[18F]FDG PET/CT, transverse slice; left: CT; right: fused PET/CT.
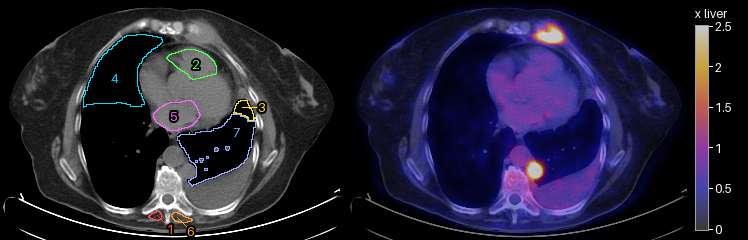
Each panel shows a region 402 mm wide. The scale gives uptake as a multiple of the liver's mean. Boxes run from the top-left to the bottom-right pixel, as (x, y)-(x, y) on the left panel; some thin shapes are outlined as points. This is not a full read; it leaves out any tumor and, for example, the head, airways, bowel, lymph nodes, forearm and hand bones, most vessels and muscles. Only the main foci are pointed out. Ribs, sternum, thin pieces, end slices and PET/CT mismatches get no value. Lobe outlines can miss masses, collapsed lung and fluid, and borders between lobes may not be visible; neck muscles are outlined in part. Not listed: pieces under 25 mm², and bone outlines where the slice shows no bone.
The slice passes through the chest.
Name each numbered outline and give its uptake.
1: right paraspinal muscles
2: right ventricle, about 0.7 x liver
3: upper lobe of the left lung
4: middle lobe of the right lung, about 0.1 x liver
5: left atrium, about 0.8 x liver
6: left paraspinal muscles
7: lower lobe of the left lung, about 0.3 x liver
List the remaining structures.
Lower lobe of the right lung: (81, 103)-(167, 207); about 0.2 x liver
Heart muscle: (192, 74)-(229, 122); about 0.6 x liver
Right atrium: (138, 58)-(166, 104); about 0.8 x liver
Left ventricle: (184, 85)-(218, 115)
Aorta: (162, 145)-(184, 166) and (168, 75)-(180, 92); about 0.9 x liver
Left scapula: (265, 152)-(275, 164)
Right scapula: (61, 160)-(75, 179)
Sternum: (159, 24)-(179, 33)
Vertebrae (parts of two levels): (143, 169)-(191, 214) and (165, 211)-(169, 222)
Right ribs: (93, 33)-(120, 62) and (76, 86)-(84, 103) and (75, 116)-(80, 131) and (79, 147)-(87, 172) and (105, 204)-(133, 213)
Left ribs: (226, 55)-(243, 73) and (249, 89)-(258, 103) and (256, 115)-(262, 129) and (253, 144)-(258, 167) and outline (183, 193) (186, 199) (196, 208) (205, 211) (221, 209) (236, 200) (238, 201) (227, 212) (211, 215) (200, 214) (180, 198)
Focal uptake in the chest, left of the midline, next to the lower lobe of the left lung and the spine, at (179, 160)-(197, 181): peak above the display maximum of 2.5 x liver. Focal uptake in the chest, left of the midline, at (187, 24)-(217, 43): peak above the display maximum of 2.5 x liver.